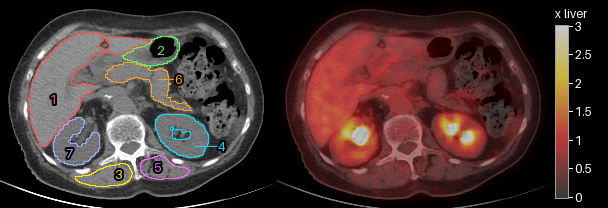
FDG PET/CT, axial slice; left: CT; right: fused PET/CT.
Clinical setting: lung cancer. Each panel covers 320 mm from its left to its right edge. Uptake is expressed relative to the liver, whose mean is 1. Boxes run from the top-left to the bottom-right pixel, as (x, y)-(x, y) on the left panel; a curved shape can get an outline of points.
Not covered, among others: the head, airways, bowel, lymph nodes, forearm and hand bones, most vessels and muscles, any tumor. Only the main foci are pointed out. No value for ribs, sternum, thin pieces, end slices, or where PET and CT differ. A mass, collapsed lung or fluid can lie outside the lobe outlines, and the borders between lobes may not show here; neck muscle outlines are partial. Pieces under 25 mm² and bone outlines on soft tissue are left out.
Abdomen.
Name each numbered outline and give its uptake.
1: liver, mean uptake on this slice 1.1 times the whole liver's mean
2: stomach, mean uptake 0.4 times the liver's
3: right deep back muscles, mean uptake 0.5 times the liver's
4: left kidney, mean uptake 1.4 times the liver's
5: left deep back muscles, mean uptake 0.4 times the liver's
6: pancreas, mean uptake 0.6 times the liver's
7: right kidney, mean uptake 1.4 times the liver's
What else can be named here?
Left adrenal gland: (142, 101)-(153, 108)
Gallbladder: (73, 69)-(84, 81)
Aorta: (112, 94)-(134, 111); mean uptake 0.7 times the liver's
Inferior vena cava: (96, 87)-(118, 99)
Left psoas: (149, 133)-(155, 142)
Right psoas: (106, 144)-(110, 150)
Vertebra: outline (123, 115) (137, 117) (144, 128) (143, 143) (158, 151) (135, 158) (135, 167) (140, 176) (137, 179) (134, 167) (127, 159) (117, 158) (100, 163) (116, 151) (108, 137) (108, 123); mean uptake 0.6 times the liver's
Right ribs: (27, 70)-(31, 79) and (24, 102)-(26, 117) and (43, 153)-(54, 164) and (75, 169)-(89, 173)
Left ribs: (233, 63)-(240, 72) and (246, 84)-(249, 92) and (243, 118)-(249, 132) and (204, 158)-(217, 165) and (172, 159)-(186, 163)
On PET there is increased uptake at (166, 122)-(181, 135) and (183, 130)-(196, 144), in or next to the left kidney (brightest of these: peak above 3 times the liver's mean, the top of the scale). Increased uptake in or close to the right kidney lies at (66, 125)-(91, 145); peak above 3 times the liver's mean, the top of the scale.